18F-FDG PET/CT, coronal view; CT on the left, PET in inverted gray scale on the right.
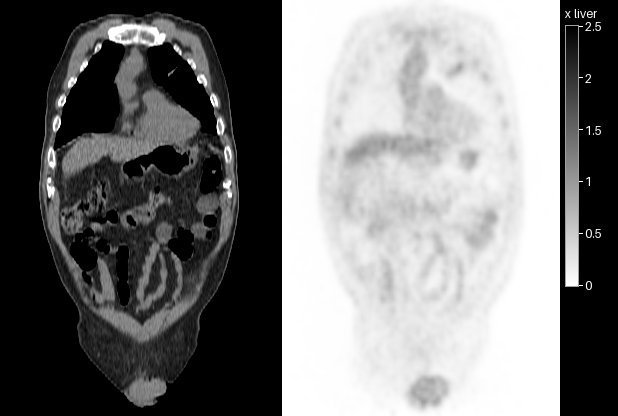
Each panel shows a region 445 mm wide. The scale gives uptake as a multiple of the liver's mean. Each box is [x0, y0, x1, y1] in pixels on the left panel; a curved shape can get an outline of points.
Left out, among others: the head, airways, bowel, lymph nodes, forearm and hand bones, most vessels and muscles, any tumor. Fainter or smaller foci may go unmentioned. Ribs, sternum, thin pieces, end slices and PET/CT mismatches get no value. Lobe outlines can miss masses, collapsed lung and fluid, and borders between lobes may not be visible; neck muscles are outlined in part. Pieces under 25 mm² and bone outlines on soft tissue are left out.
The plane lies in the front part of the trunk.
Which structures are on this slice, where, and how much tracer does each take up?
Anatomy and uptake:
- Gallbladder: [69, 172, 86, 196]
- Liver: [62, 134, 157, 174]; mean uptake on this slice 0.8 times the whole liver's mean
- Middle lobe of the right lung: [55, 97, 118, 146]; about 0.2 x liver
- Upper lobe of the left lung: [148, 44, 215, 130]; about 0.2 x liver
- Upper lobe of the right lung: [69, 41, 123, 102]; about 0.2 x liver
- Stomach with its contents: [121, 144, 197, 180]; about 0.4 x liver
- Heart muscle: [165, 106, 199, 137]
- Right atrium: [120, 109, 129, 127]
- Left ventricle: [175, 116, 194, 133]; about 0.5 x liver
- Right ventricle: [133, 94, 182, 140]; about 0.6 x liver
- Aorta: [116, 53, 142, 99]; about 0.7 x liver
- Pulmonary artery: [144, 91, 153, 96]
- Sternum: [118, 25, 157, 46]
- Right ribs: [95, 44, 100, 52] and [81, 63, 87, 71] and [68, 78, 75, 87] and [59, 97, 65, 105] and [53, 116, 60, 130] and [48, 147, 54, 165]
- Left ribs: [174, 47, 180, 55] and [188, 59, 195, 68] and [198, 75, 205, 87] and [211, 97, 217, 105] and [216, 119, 223, 133] and [224, 147, 230, 162]